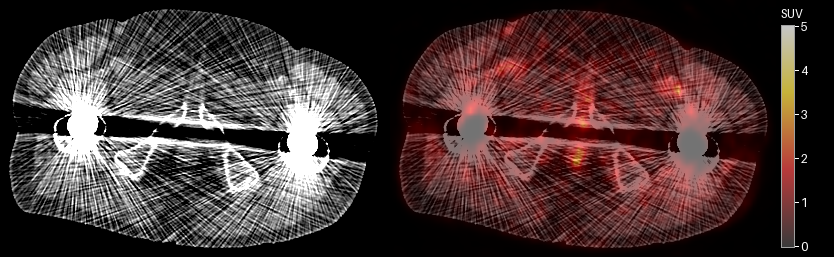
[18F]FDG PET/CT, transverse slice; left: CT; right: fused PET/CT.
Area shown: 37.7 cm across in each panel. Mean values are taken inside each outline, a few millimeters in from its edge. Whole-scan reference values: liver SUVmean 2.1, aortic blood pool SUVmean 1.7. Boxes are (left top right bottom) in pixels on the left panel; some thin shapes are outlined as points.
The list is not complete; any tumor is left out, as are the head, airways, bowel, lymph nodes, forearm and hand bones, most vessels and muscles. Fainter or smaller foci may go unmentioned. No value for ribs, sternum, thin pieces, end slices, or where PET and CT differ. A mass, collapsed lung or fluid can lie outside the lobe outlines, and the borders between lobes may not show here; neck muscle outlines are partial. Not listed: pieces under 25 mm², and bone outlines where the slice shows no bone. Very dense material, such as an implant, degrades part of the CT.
Pelvis.
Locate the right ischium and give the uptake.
At (114 136 167 180); mean SUV 0.8.
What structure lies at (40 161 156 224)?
Right gluteus maximus, mean SUV 0.7.
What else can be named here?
Left femur: (277 123 328 175); mean SUV 0.2
Right pubis: (162 104 187 126)
Right femur: (53 105 102 155); mean SUV 0.3
Left pelvic bone: (213 144 258 192); mean SUV 0.8
Left pubis: (199 104 218 129); mean SUV 0.9
Left gluteus maximus: (197 196 302 233); mean SUV 0.7